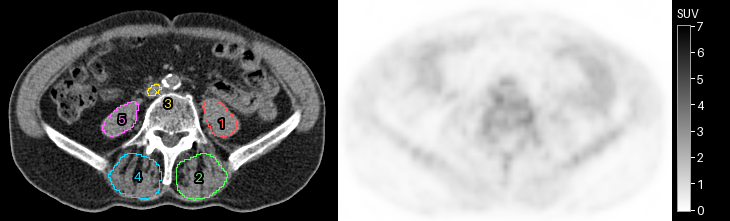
PET/CT with FDG, transverse slice; CT on the left, PET in inverted gray scale on the right.
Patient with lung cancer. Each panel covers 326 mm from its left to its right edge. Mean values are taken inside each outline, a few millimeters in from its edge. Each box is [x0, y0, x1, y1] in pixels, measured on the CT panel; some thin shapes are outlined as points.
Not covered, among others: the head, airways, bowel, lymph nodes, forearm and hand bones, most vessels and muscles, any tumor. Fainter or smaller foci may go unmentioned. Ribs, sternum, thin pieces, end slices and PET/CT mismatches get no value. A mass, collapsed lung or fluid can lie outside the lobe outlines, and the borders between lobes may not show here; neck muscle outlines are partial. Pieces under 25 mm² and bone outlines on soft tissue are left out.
Lower abdomen, at the iliac crests.
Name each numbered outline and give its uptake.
1: left psoas, SUVmean 1.1
2: left deep back muscles, SUVmean 0.8
3: inferior vena cava
4: right deep back muscles, SUVmean 0.8
5: right psoas, SUVmean 0.9
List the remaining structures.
Left ilium: outline 297,110 300,110 300,121 290,132 268,144 261,152 254,153 235,170 231,169 228,157 234,151 266,136; SUVmean 1.5
Right ilium: outline 42,122 103,157 107,161 106,167 97,169 75,153 57,146 43,129; SUVmean 1.2
Vertebra: outline 170,93 192,97 198,126 206,143 194,140 189,149 177,153 170,168 170,181 164,183 165,157 158,147 148,153 149,143 124,145 139,132 151,104; SUVmean 2.2